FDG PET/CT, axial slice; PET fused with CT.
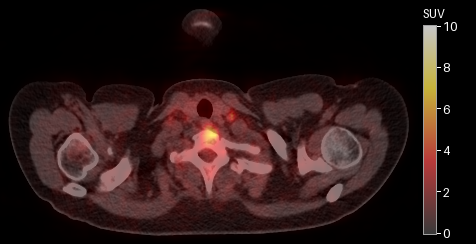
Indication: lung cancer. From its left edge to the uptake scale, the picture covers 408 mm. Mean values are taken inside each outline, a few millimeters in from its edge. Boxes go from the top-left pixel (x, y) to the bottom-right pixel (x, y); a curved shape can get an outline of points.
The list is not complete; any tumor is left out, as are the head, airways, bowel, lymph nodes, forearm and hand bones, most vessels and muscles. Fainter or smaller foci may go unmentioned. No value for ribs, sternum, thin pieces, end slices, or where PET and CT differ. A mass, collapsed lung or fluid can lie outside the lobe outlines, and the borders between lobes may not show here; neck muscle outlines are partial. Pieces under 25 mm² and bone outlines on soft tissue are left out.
Lower neck and top of the chest.
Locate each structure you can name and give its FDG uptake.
| Structure | Location | Uptake |
|---|---|---|
| left thyroid lobe | (213, 101) to (226, 120) | - |
| right thyroid lobe | (183, 101) to (196, 118) | - |
| left deep back muscles | (214, 168) to (238, 194) | SUVmean about 1.4 |
| right deep back muscles | (175, 164) to (201, 191) | SUVmean about 1.3 |
| left clavicle | (268, 130) to (287, 160) | - |
| right clavicle | (99, 157) to (130, 189) | SUVmean about 1.2 |
| left humerus | (321, 128) to (361, 169) | SUVmean about 0.5 |
| right humerus | (58, 132) to (97, 180) | SUVmean about 1.0 |
| left scapula | (298, 146) to (334, 174) and (327, 184) to (342, 201) | SUVmean about 1.3 |
| right scapula | (64, 180) to (85, 196) | - |
| vertebrae (parts of three levels) | (192, 130) to (218, 143) and outline (217, 141) (228, 160) (214, 171) (208, 194) (202, 170) (190, 160) (175, 163) (171, 161) (171, 155) (174, 151) (181, 153) (195, 145) and (231, 162) to (241, 172) | - |
| left ribs | (226, 141) to (259, 154) and (237, 158) to (271, 172) | - |
There is a focus of increased uptake at the edge of the spine (peak SUV 7.1 in this picture), at (201, 124) to (219, 151). At the edge of a vertebra, degenerative change or muscle can take up FDG; infection, inflammation or a tumor can look the same.